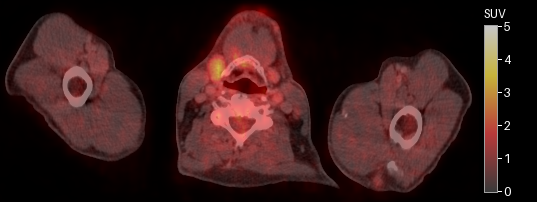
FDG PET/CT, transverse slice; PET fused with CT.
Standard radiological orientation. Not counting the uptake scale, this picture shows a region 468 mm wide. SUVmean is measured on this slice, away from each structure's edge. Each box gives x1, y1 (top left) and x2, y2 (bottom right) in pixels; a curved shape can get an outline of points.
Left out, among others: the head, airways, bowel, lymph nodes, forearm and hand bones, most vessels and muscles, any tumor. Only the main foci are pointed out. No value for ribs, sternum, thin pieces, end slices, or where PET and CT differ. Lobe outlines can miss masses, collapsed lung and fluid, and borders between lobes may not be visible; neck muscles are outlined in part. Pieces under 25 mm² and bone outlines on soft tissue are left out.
The slice passes through the middle of the neck.
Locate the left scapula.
At x1=388 y1=162 x2=397 y2=170.
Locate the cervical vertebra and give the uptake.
At x1=211 y1=95 x2=273 y2=145; SUVmean about 1.8.
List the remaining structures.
Left humerus: x1=390 y1=104 x2=421 y2=148; SUVmean about 0.9
Right humerus: x1=63 y1=65 x2=91 y2=106; SUVmean about 0.8
There is a focus of increased uptake in the middle of the neck, right of the midline, in front of the spine (peak SUV 3.3 in this picture), at x1=217 y1=65 x2=219 y2=74.